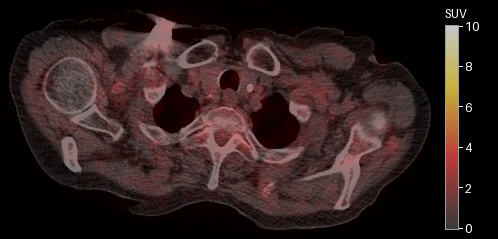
[18F]FDG PET/CT, axial slice; fused image.
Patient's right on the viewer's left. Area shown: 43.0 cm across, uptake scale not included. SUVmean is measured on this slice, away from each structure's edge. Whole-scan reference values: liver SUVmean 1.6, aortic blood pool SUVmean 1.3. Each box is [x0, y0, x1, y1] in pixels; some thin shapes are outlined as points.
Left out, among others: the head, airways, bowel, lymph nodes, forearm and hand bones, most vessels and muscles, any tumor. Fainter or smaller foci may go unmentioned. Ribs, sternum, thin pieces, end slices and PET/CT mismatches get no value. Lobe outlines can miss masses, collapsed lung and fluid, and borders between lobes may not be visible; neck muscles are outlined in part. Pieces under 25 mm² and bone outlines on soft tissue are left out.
Level of the thoracic inlet.
Left upper lobe, [253, 96, 296, 146], SUVmean 0.5, well below the liver. Right upper lobe, [155, 87, 196, 131], SUVmean 0.5, well below the liver. The left thyroid lobe is at [240, 71, 255, 92]. The right thyroid lobe is at [203, 69, 220, 98]. The left deep back muscles are at [223, 155, 251, 185], SUVmean 0.7. Right deep back muscles [179, 149, 210, 178]: SUVmean 0.6. Left clavicle [247, 44, 281, 74]: SUVmean 0.8. Right clavicle [176, 42, 216, 67]: SUVmean 0.6. The left humerus is at [365, 111, 387, 135]. Right humerus, [44, 57, 97, 115], SUVmean 0.5. Left scapula outline 358,122 364,122 380,138 380,145 360,157 360,174 348,205 336,208 343,177 337,173 316,175 332,166: SUVmean 1.2. The right scapula is at [69, 103, 122, 138] and [60, 137, 79, 171], SUVmean 0.6. Vertebrae (parts of two levels) [206, 107, 244, 129] and outline 206,127 213,129 213,141 219,147 224,147 235,133 241,136 256,158 249,161 238,151 228,152 219,164 218,185 211,189 208,182 214,162 208,147 183,146 189,136: SUVmean 1.4. Right ribs: [146, 85, 164, 103] and outline 202,114 203,123 200,128 189,132 181,140 175,135 173,141 162,145 148,137 140,126 159,127 166,133 179,135 180,130. The left ribs are at [289, 102, 310, 121] and [243, 126, 258, 155] and [260, 146, 302, 163].